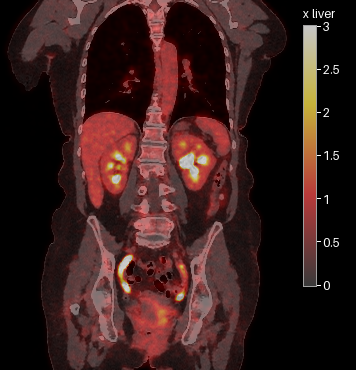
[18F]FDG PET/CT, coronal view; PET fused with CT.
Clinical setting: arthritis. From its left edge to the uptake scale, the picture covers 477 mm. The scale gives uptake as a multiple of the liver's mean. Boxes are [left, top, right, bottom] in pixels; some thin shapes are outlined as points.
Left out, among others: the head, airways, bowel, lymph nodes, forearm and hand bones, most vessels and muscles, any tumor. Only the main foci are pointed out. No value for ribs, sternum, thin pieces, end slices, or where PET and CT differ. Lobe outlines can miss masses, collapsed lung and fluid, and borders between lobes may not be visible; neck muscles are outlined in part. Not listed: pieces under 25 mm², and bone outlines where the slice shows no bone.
The plane lies in the middle of the trunk.
Right adrenal gland: [132, 129, 136, 133]. Left kidney [172, 134, 216, 189]: mean uptake 1.4 times the liver's. Right kidney, [100, 134, 136, 193], mean uptake 1.4 times the liver's. The liver is at [82, 111, 133, 206], mean uptake on this slice 1.0 times the whole liver's mean. Left lower lobe, [170, 51, 229, 126], mean uptake 0.2 times the liver's. Right lower lobe [84, 47, 153, 128]: mean uptake 0.2 times the liver's. Left upper lobe [164, 2, 223, 58]: mean uptake 0.1 times the liver's. The right upper lobe is at [86, 4, 150, 74], mean uptake 0.1 times the liver's. Spleen [195, 115, 230, 155]: mean uptake 0.9 times the liver's. Stomach: [175, 122, 188, 129]. The aorta is at [161, 42, 177, 111], mean uptake 0.8 times the liver's. Pulmonary artery at [183, 61, 187, 68]. The left gluteus maximus is at [213, 320, 234, 364] and [227, 274, 238, 314], mean uptake 0.2 times the liver's. Right gluteus maximus [66, 319, 84, 364] and [66, 260, 77, 300]: mean uptake 0.2 times the liver's. Left gluteus medius, [209, 232, 228, 304], mean uptake 0.2 times the liver's. Right gluteus medius, [71, 226, 95, 296], mean uptake 0.3 times the liver's. Left gluteus minimus: outline 208,261 208,274 210,275 210,280 212,281 216,296 211,293 205,274. Right gluteus minimus: outline 96,256 100,257 100,268 97,271 97,276 95,277 95,281 88,296 84,296 94,274. The left psoas is at outline 167,156 175,170 184,194 182,218 180,204 176,199 178,187 168,174. Left iliacus: [191, 234, 205, 253]. Right psoas [120, 162, 136, 210]: mean uptake 0.2 times the liver's. The right iliacus is at [103, 229, 116, 251], mean uptake 0.2 times the liver's. Left ilium, acetabulum and ischium outline 215,220 220,222 221,228 211,242 204,260 204,276 210,291 211,304 202,317 201,328 196,338 191,343 184,344 182,343 181,335 187,328 187,322 189,321 189,301 191,300 193,286 191,259 203,249 208,232: mean uptake 0.4 times the liver's. Right ilium, acetabulum and ischium, [86, 215, 116, 340], mean uptake 0.4 times the liver's. Sacrum at [136, 237, 168, 246]. Right femur: [70, 302, 78, 313]. Left scapula at outline 210,0 228,0 227,5 230,12 230,20 236,21 236,25 233,28 231,28 230,26 230,16 226,7 222,5 219,1 217,3 215,0. Right scapula: outline 72,0 95,0 86,1 81,7 81,11 78,14 78,24 71,24 68,20 68,17 74,17 77,13 77,6. Vertebrae (parts of 12 levels), [135, 0, 150, 3] and [156, 0, 169, 4] and [147, 5, 165, 20] and [148, 21, 163, 34] and [151, 35, 162, 46] and [149, 96, 160, 108] and [145, 111, 163, 124] and [142, 126, 165, 141] and [138, 145, 165, 161] and [138, 164, 163, 178] and [158, 182, 174, 194] and [137, 185, 145, 193] and [130, 197, 148, 211] and [161, 197, 176, 210] and [133, 216, 174, 236], mean uptake 0.7 times the liver's. Right ribs at [104, 0, 134, 16] and [143, 9, 145, 13] and [91, 27, 95, 34] and [85, 42, 89, 49] and [82, 59, 85, 65] and [81, 74, 85, 81] and [81, 89, 84, 96] and [82, 106, 84, 115] and [78, 125, 81, 133] and [77, 147, 79, 155] and [82, 171, 83, 178]. Left ribs: [183, 0, 197, 5] and [164, 6, 168, 11] and [209, 16, 214, 23] and [218, 31, 222, 38] and [223, 47, 227, 55] and [225, 64, 228, 71] and [225, 80, 228, 89] and [225, 99, 227, 109] and [229, 119, 232, 128] and [232, 140, 235, 148] and [229, 165, 231, 170].
On PET there is increased uptake at [179, 152, 197, 180] and [197, 155, 207, 164], in or next to the left kidney (brightest of these: peak above 3 times the liver's mean, the top of the scale). On PET there is increased uptake at [107, 162, 112, 168], [112, 174, 120, 183] and [114, 151, 124, 163], in or next to the right kidney (brightest of these: peak above 3 times the liver's mean, the top of the scale).
There is increased uptake at [118, 255, 132, 291] and [176, 292, 183, 300] (highest among them: peak above 3 times the liver's mean, the top of the scale).